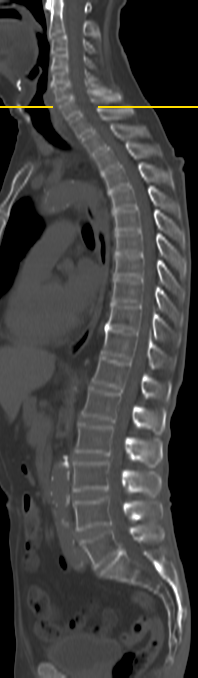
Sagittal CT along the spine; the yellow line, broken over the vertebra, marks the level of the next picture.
The line runs through the body of C7.
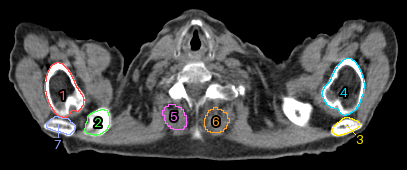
CT, axial slice, soft-tissue window.
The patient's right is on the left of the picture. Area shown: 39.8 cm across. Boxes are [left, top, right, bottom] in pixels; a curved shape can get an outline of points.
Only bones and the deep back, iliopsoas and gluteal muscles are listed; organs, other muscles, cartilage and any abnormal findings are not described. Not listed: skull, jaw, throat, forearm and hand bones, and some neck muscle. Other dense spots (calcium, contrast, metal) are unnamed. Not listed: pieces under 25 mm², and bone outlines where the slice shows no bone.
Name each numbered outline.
1: right humerus
2: right clavicle
3: left scapula
4: left humerus
5: right deep back muscles
6: left deep back muscles
7: right scapula
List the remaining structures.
C7 vertebra: outline 199,63 212,74 209,80 203,82 185,80 181,83 190,106 184,97 173,97 170,89 178,83 178,73 185,66
Part of T1: [208, 84, 237, 99]
Left 1st rib: [238, 87, 243, 92]
Left clavicle: [284, 99, 313, 125]